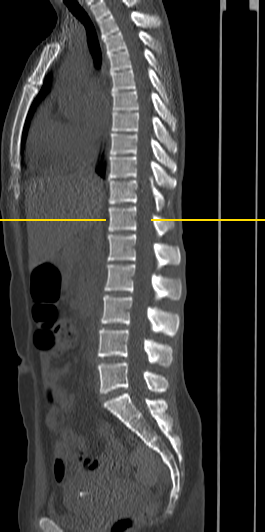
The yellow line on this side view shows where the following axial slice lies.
Level: T12.
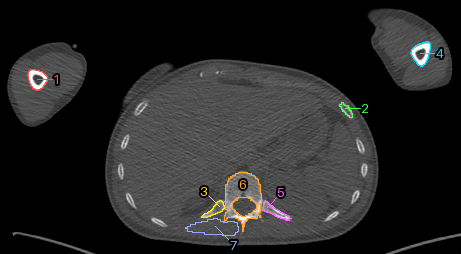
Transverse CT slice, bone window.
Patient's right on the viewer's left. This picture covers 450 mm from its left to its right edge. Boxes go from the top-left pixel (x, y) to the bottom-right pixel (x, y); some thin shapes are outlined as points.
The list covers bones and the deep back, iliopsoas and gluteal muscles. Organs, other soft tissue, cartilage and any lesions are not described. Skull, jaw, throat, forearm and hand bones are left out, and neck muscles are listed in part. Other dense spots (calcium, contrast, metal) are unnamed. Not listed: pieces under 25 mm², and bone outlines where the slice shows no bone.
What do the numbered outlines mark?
1: right humerus
2: left rib 7
3: right rib 12
4: left humerus
5: left rib 12
6: T12
7: right paraspinal muscles
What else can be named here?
Left rib 8: (356, 138) to (363, 152)
Left rib 9: (361, 162) to (366, 175)
Left rib 10: (352, 190) to (358, 203)
Left rib 11: (325, 212) to (338, 220)
Right rib 7: (135, 101) to (147, 114)
Right rib 8: (121, 135) to (129, 148)
Right rib 9: (118, 162) to (123, 178)
Right rib 10: (125, 193) to (135, 208)
Right rib 11: (151, 218) to (166, 226)
Left paraspinal muscles: (247, 218) to (295, 237)